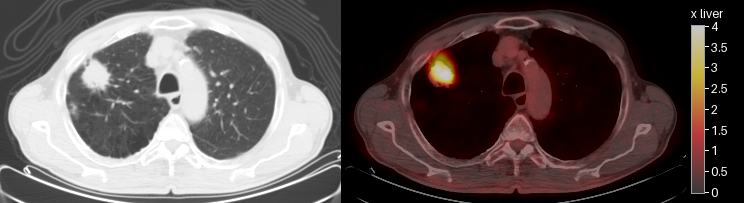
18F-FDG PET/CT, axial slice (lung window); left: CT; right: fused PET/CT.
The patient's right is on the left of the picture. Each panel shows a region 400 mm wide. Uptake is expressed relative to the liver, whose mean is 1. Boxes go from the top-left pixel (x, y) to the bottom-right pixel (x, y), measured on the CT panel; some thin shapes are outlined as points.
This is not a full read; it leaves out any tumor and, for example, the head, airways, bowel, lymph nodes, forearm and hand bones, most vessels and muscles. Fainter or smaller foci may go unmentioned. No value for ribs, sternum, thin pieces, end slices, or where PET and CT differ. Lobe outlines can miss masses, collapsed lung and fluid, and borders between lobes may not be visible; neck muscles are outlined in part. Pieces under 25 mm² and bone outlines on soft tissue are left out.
Thoracic level.
Outlined structures:
- Left lower lobe: (193, 137) to (242, 159)
- Left upper lobe: (186, 30) to (274, 151); mean uptake 0.2 times the liver's
- Right upper lobe: (66, 33) to (169, 158); mean uptake 0.2 times the liver's
- Aorta: (182, 65) to (205, 117); mean uptake 0.6 times the liver's
- Left deep back muscles: (176, 161) to (198, 177); mean uptake 0.3 times the liver's
- Right deep back muscles: (140, 160) to (166, 177); mean uptake 0.4 times the liver's
- Left scapula: outline (294, 124) (303, 124) (305, 128) (290, 137) (286, 150) (261, 161) (255, 167) (252, 176) (242, 172) (236, 173) (231, 178) (234, 169) (249, 168) (260, 160) (282, 151) (287, 145) (288, 136)
- Right scapula: outline (38, 121) (47, 122) (50, 141) (54, 146) (89, 168) (103, 170) (106, 179) (96, 172) (83, 175) (83, 168) (50, 145) (46, 133) (33, 125)
- Sternum: (149, 16) to (193, 29)
- Vertebrae (parts of two levels): (159, 115) to (187, 140) and outline (161, 143) (171, 155) (163, 153) (146, 164) (142, 164) (141, 160) (144, 156) (157, 148) and (176, 145) to (187, 154) and (166, 154) to (185, 174) and (186, 155) to (199, 167); mean uptake 0.6 times the liver's
- Right ribs: (67, 57) to (82, 67) and (57, 86) to (64, 104) and outline (69, 123) (78, 137) (91, 151) (88, 155) (94, 160) (86, 156) (75, 144) (66, 128) (66, 124) and (141, 135) to (158, 157)
- Left ribs: (222, 28) to (238, 36) and (266, 57) to (279, 73) and (271, 96) to (282, 130) and outline (190, 136) (192, 144) (208, 159) (227, 162) (253, 157) (243, 165) (228, 168) (209, 167) (203, 164) (189, 147) (187, 141)
A focus of increased uptake lies in the right lung field, in or next to the right upper lobe, at (82, 51) to (111, 84); peak above 4 times the liver's mean, the top of the scale.